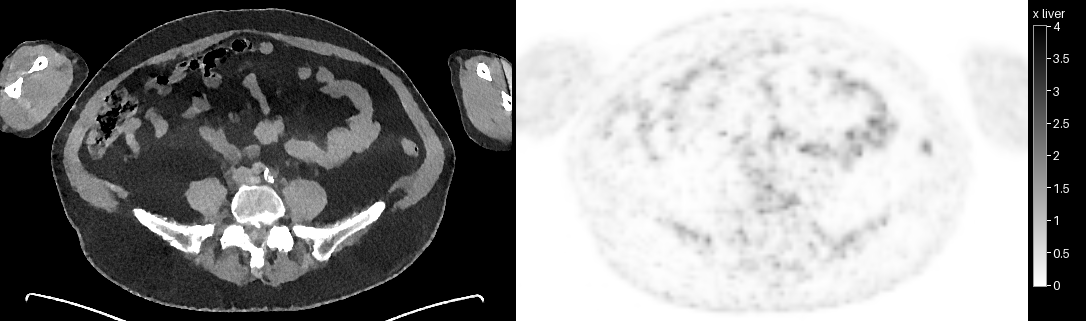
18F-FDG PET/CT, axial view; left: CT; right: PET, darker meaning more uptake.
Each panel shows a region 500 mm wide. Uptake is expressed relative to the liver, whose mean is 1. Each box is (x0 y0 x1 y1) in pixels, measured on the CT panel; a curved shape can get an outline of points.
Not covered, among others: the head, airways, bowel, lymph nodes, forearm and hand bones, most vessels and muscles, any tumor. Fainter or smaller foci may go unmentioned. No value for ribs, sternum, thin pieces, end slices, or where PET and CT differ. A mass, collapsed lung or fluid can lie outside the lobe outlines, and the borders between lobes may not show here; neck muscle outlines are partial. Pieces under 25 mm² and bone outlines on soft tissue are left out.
Level of the iliac crests.
| Structure | Location | Uptake |
|---|---|---|
| left common iliac artery | (264 169 277 182) | - |
| right common iliac artery | (251 162 263 173) | - |
| left common iliac vein | (251 176 259 182) | - |
| right common iliac vein | (234 169 247 182) | - |
| left paraspinal muscles | (268 251 311 282) | about 0.4 x liver |
| right paraspinal muscles | (198 243 248 281) | about 0.3 x liver |
| left psoas muscle | (284 180 323 218) | about 0.2 x liver |
| right psoas muscle | (189 180 225 216) | about 0.2 x liver |
| left iliac bone | outline 378,199 386,199 386,207 378,218 339,241 324,261 313,258 316,230 338,227 | about 0.7 x liver |
| right iliac bone | outline 132,205 139,205 153,216 178,227 197,225 200,250 197,253 179,250 171,240 136,220 130,209 | about 0.7 x liver |
| sacrum | (273 225 315 238) and (198 224 217 236) and (227 227 237 230) | - |
| vertebra | (230 187 284 221) and outline 239,233 258,253 260,259 254,266 250,264 251,250 242,249 235,244 227,244 235,234 and (269 236 284 249) | about 0.8 x liver |